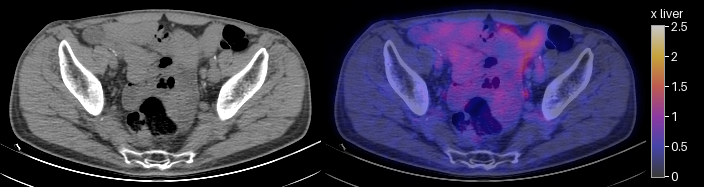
18F-FDG PET/CT, transverse slice; CT on the left, PET fused with CT on the right.
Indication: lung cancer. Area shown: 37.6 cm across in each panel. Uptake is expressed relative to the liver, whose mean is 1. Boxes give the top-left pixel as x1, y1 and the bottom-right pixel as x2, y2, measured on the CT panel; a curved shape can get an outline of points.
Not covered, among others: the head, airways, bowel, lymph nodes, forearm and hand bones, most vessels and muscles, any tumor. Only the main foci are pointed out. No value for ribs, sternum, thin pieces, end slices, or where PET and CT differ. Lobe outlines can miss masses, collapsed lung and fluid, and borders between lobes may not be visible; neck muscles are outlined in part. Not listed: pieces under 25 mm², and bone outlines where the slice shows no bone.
Pelvis.
The left iliac artery is at x1=209 y1=56 x2=215 y2=65. The right iliac artery is at x1=106 y1=46 x2=116 y2=55. The left iliac vein is at x1=207 y1=65 x2=218 y2=82. Right iliac vein at x1=109 y1=55 x2=116 y2=68. The left gluteus maximus is at outline 270,119 286,120 286,129 268,140 217,158 205,162 196,160 200,154 234,133, mean uptake 0.3 times the liver's. Right gluteus maximus outline 30,111 60,120 109,146 118,153 121,161 113,163 40,136 31,129 26,120 25,115: mean uptake 0.3 times the liver's. Left gluteus medius, outline 287,53 296,59 302,76 301,93 296,108 289,114 266,116 238,125 239,118 284,77 284,59, mean uptake 0.3 times the liver's. The right gluteus medius is at x1=21 y1=47 x2=78 y2=120, mean uptake 0.3 times the liver's. The left gluteus minimus is at outline 277,50 285,54 280,78 267,93 242,109 243,104 267,78 271,57, mean uptake 0.2 times the liver's. Right gluteus minimus outline 47,42 53,44 59,76 79,106 62,96 46,78 43,72 43,55: mean uptake 0.3 times the liver's. Left iliopsoas outline 263,35 268,36 269,41 240,69 229,75 220,72 216,60 222,52 239,53: mean uptake 0.3 times the liver's. Right iliopsoas, x1=58 y1=29 x2=107 y2=73, mean uptake 0.3 times the liver's. The left ilium is at x1=217 y1=48 x2=268 y2=119, mean uptake 0.3 times the liver's. Right ilium x1=59 y1=41 x2=103 y2=115: mean uptake 0.4 times the liver's. The sacrum is at x1=120 y1=148 x2=194 y2=168, mean uptake 0.2 times the liver's.